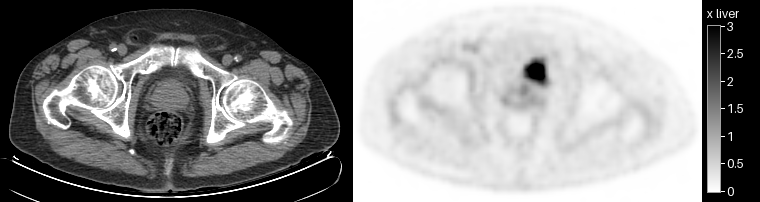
[18F]FDG PET/CT, axial view; CT on the left, PET in inverted gray scale on the right.
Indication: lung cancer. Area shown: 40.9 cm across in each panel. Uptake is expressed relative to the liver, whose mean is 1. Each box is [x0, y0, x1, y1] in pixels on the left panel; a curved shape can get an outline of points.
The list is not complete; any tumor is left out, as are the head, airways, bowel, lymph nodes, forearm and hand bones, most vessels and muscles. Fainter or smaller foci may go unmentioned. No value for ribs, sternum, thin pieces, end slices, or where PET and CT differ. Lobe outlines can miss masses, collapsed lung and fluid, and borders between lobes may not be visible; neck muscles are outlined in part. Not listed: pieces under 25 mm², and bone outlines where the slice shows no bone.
The slice passes through the pelvis.
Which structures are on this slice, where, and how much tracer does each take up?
| Structure | Location | Uptake |
|---|---|---|
| urinary bladder | [158, 64, 188, 84] | peak over 3 x liver, where the scale ends |
| left femoral artery | [234, 54, 242, 61] | - |
| right femoral artery | [109, 44, 115, 51] | - |
| left femoral vein | [221, 54, 232, 65] | - |
| right femoral vein | [117, 45, 126, 55] | - |
| left gluteus maximus | [185, 143, 283, 175] | mean uptake 0.3 times the liver's |
| right gluteus maximus | [42, 126, 149, 176] | mean uptake 0.4 times the liver's |
| left iliopsoas | [240, 59, 270, 81] | mean uptake 0.4 times the liver's |
| right iliopsoas | [77, 48, 103, 61] | mean uptake 0.5 times the liver's |
| left hip bone | outline 178,49 194,51 213,66 236,76 234,83 221,89 218,103 241,120 243,126 227,132 216,142 207,142 212,120 212,87 208,80 194,72 194,65 188,58 185,62 175,63 | mean uptake 0.4 times the liver's |
| right hip bone | outline 152,48 172,51 172,59 150,72 139,74 131,82 127,108 129,135 124,137 92,110 105,107 123,92 123,83 110,66 131,62 | mean uptake 0.5 times the liver's |
| left femur | [223, 79, 290, 142] | mean uptake 0.2 times the liver's |
| right femur | [43, 65, 117, 128] | mean uptake 0.3 times the liver's |
On PET there is increased uptake at [172, 60, 192, 83], in or next to the urinary bladder (peak over 3 x liver, where the scale ends).